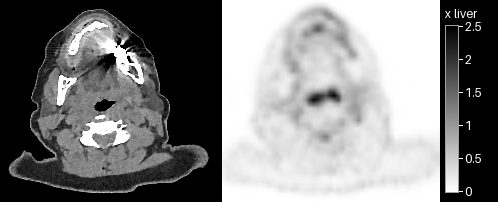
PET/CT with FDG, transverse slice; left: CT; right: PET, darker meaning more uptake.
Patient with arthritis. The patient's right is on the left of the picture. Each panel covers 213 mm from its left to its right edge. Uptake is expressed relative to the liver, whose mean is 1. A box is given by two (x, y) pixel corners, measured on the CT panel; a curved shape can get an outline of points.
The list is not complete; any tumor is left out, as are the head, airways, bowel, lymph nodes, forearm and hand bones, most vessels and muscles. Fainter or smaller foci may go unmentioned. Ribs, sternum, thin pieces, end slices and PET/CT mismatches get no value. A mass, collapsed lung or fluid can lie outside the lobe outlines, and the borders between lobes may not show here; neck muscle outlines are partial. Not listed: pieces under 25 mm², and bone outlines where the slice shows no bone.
Level of the middle cervical spine.
Cervical vertebra, (80, 120)-(129, 146), about 0.5 x liver.
Focal uptake at the level of the middle of the neck, near the midline, in front of the spine, at (85, 89)-(117, 104): up to 2.4 x liver.